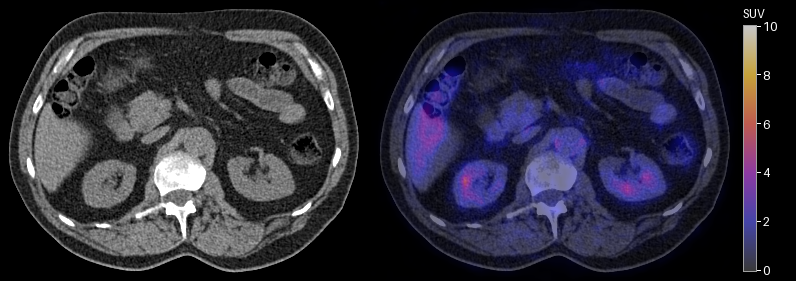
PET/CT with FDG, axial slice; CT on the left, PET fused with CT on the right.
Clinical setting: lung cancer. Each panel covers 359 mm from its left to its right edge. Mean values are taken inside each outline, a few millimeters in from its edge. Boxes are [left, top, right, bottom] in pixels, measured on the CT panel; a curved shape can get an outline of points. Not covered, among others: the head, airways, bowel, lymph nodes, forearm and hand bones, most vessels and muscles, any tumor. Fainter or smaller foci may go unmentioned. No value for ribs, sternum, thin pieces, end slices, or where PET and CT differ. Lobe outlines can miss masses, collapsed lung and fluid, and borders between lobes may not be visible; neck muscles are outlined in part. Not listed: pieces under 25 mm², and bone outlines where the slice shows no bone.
Abdomen.
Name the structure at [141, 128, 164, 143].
Inferior vena cava.
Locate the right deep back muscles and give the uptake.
At [96, 220, 177, 251]; SUVmean 0.8.
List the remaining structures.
Right kidney: [82, 160, 135, 207]; SUVmean 2.5, similar to the liver
Left deep back muscles: [191, 211, 257, 253]; SUVmean 0.6
Portal and splenic vein: [161, 100, 170, 110]
Left psoas: [207, 175, 220, 196]
Vertebra: [154, 157, 204, 196] and outline 162,201 172,203 178,208 183,208 188,201 192,201 195,210 184,217 184,236 178,217 172,213 165,213 164,207 136,217 139,212 153,208; SUVmean 1.4
Aorta: [182, 128, 212, 156]; SUVmean 1.9, similar to the liver
Right ribs: [34, 96, 42, 113] and [27, 159, 33, 176] and [60, 215, 72, 225] and [96, 224, 109, 227]
Right psoas: [145, 180, 155, 199]
Liver: [34, 103, 93, 191]; SUVmean 2.2
Stomach: [104, 49, 152, 91]
Left kidney: [227, 154, 294, 200]; SUVmean 2.3, similar to the liver
Pancreas: [130, 91, 167, 128]; SUVmean 1.5, below the liver
Left ribs: [325, 92, 332, 109] and [333, 149, 339, 166] and [294, 204, 309, 215]
On PET there is increased uptake at [91, 176, 97, 187], in or next to the right kidney (peak SUV 5.2 in this picture).